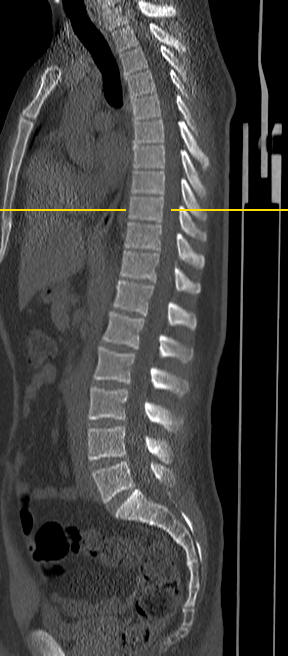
Sagittal CT along the spine; the yellow line, broken over the vertebra, marks the level of the next picture.
The line crosses the T9 vertebral body.
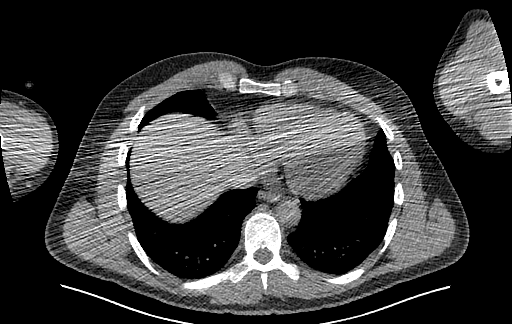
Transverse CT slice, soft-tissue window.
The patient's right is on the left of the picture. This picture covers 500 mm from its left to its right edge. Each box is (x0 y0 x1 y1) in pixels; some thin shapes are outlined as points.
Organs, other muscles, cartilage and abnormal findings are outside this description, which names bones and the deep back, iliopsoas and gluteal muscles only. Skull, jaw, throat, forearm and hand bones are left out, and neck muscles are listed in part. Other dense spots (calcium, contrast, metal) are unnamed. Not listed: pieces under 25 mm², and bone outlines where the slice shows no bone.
Anatomy:
Part of T8: (261 275 267 288)
T9: (231 213 297 281)
Left rib 5: (377 118 393 138)
Left rib 6: (394 152 400 167)
Left rib 7: (394 184 402 203)
Left rib 8: (381 219 396 251)
Left rib 9: (331 270 362 283)
Right rib 5: (131 107 143 129)
Right rib 6: (118 144 126 164)
Right rib 7: (118 185 125 208)
Right rib 8: (129 233 156 272)
Right rib 9: outline 229,269 228,277 214,284 202,288 184,286 188,282 202,281
Sternum: (239 79 280 94)
Left humerus: (486 70 508 93)
Left paraspinal muscles: (269 272 317 295)
Right paraspinal muscles: (217 273 260 298)